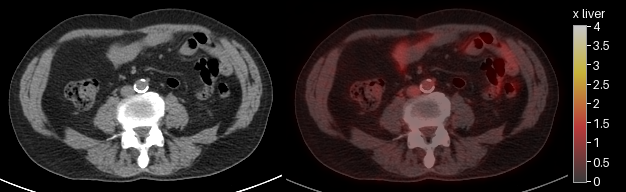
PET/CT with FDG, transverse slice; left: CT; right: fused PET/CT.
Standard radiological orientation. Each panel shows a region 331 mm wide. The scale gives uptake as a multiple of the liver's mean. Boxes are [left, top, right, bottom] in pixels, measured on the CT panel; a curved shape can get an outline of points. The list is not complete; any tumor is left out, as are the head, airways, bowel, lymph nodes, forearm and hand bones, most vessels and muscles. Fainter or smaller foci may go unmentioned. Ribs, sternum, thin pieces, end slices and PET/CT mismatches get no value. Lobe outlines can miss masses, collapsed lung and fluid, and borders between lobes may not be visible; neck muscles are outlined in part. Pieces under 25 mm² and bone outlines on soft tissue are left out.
Abdominal level.
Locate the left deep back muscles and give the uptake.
At [150, 141, 197, 173]; mean uptake 0.3 times the liver's.
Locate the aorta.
At [135, 80, 148, 91].
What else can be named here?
Vertebrae (parts of two levels): outline 121,115 137,121 154,119 163,144 158,144 158,137 150,133 152,126 147,124 131,129 133,135 126,140 126,147 121,144 121,136 110,139 111,136 125,131 119,120 and outline 150,135 157,139 157,143 144,146 148,160 146,165 142,167 138,163 138,159 141,154 141,147 146,144 146,140 and [128, 137, 138, 147]
Right psoas: [95, 98, 117, 132]; mean uptake 0.3 times the liver's
Right deep back muscles: [89, 145, 136, 175]; mean uptake 0.3 times the liver's
Inferior vena cava: [121, 86, 134, 95]
Left psoas: [165, 96, 186, 127]; mean uptake 0.2 times the liver's